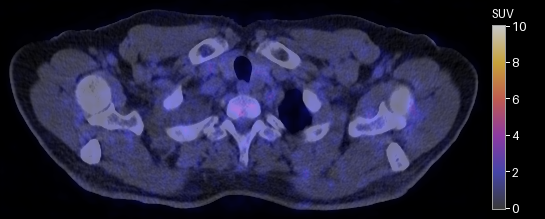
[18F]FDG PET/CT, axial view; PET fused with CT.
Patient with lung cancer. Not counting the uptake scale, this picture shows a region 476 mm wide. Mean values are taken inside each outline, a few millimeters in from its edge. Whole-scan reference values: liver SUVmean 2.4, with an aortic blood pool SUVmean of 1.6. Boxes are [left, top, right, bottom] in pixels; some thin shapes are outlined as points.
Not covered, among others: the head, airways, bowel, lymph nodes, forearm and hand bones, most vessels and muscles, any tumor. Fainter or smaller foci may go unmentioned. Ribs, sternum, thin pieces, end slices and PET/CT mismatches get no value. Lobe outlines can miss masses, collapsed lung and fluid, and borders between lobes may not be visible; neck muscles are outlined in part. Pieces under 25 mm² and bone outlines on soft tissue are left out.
Lower neck and top of the chest.
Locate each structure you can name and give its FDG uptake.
Anatomy and uptake:
- Left upper lobe: [280, 93, 307, 128]
- Left thyroid lobe: [246, 53, 268, 87]; SUVmean about 1.9, below the liver
- Right thyroid lobe: [218, 52, 242, 78]; SUVmean about 1.6, below the liver
- Left deep back muscles: [250, 139, 279, 169]; SUVmean about 0.8
- Right deep back muscles: [208, 139, 236, 164]; SUVmean about 1.0
- Left clavicle: [259, 43, 302, 70]; SUVmean about 0.8
- Right clavicle: [187, 39, 226, 64]; SUVmean about 1.2
- Left humerus: [384, 84, 413, 120]; SUVmean about 0.8
- Right humerus: [75, 73, 113, 116]; SUVmean about 0.7
- Left scapula: [348, 102, 406, 136] and [387, 143, 408, 170]; SUVmean about 1.4
- Right scapula: [86, 105, 143, 133] and [80, 139, 100, 163]; SUVmean about 1.0
- Vertebrae (parts of two levels): [227, 96, 259, 118] and [208, 120, 233, 141] and [253, 120, 276, 141] and outline 228,128 235,129 240,136 246,136 251,129 256,129 247,148 246,164 240,161 239,145; SUVmean about 2.4
- Right ribs: [165, 89, 181, 108] and [167, 117, 217, 141]
- Left ribs: [304, 91, 319, 112] and [267, 116, 284, 132] and [304, 123, 327, 141]